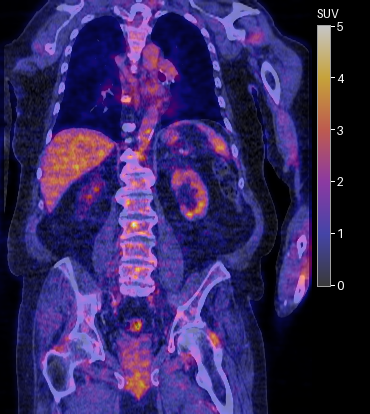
FDG PET/CT, coronal reformat; fused image.
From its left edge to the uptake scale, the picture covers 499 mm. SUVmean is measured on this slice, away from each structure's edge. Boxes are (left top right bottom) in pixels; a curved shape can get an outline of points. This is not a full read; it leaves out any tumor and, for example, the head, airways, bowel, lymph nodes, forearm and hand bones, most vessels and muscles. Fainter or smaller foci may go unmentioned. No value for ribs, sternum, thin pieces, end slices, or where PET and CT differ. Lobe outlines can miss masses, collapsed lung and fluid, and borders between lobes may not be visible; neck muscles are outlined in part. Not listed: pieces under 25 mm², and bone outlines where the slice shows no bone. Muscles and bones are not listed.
The plane lies in the back part of the trunk.
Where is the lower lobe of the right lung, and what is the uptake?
At (52 69 120 141); mean SUV 0.7, well below the liver.
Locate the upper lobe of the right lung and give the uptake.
At (65 17 123 87); mean SUV 0.8, well below the liver.
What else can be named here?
Upper lobe of the left lung: (152 13 215 98); mean SUV 0.6, well below the liver
Aorta: (136 105 157 149) and (143 43 158 74); mean SUV 2.3, below the liver
Spleen: outline 191,120 203,122 213,129 214,133 220,135 228,148 228,154 218,153 198,126 183,123 169,128 171,124 176,122 190,122; mean SUV 2.5, similar to the liver
Left adrenal: (164 152 171 158)
Liver: (40 129 114 211); mean SUV 2.8
Portal or splenic vein: (183 148 189 153)
Left kidney: (171 169 207 220); mean SUV 2.6, similar to the liver
Stomach with its contents: (160 129 177 143); mean SUV 1.9, below the liver
Pulmonary artery: (157 60 173 72); mean SUV 2.4, similar to the liver
Lower lobe of the left lung: (161 88 223 126); mean SUV 0.6, well below the liver
There is also increased uptake at (137 324 138 327) (SUV up to 4.5 here), outside the named organs.